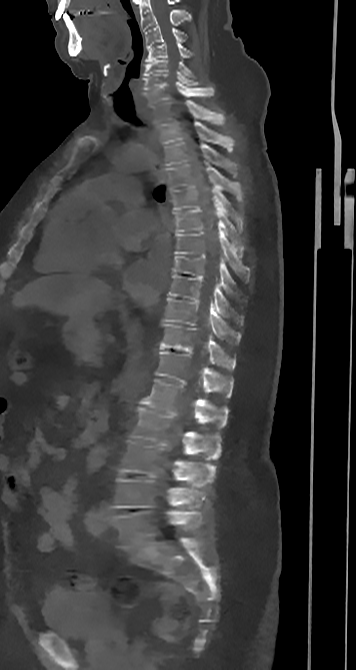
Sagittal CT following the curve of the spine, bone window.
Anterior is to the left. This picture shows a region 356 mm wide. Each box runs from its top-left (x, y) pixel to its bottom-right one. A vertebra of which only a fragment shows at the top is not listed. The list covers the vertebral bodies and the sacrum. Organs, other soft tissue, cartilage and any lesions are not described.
The vertebral bodies shown are:
- C2: (139, 0) to (158, 29) (cut by the top edge)
- C3: (145, 26) to (162, 42)
- C4: (149, 44) to (167, 57)
- C5: (145, 58) to (167, 71)
- C6: (145, 71) to (165, 86)
- C7: (148, 84) to (167, 101)
- T1: (155, 100) to (174, 119)
- T2: (160, 120) to (181, 139)
- T3: (166, 142) to (187, 161)
- T4: (168, 163) to (192, 185)
- T5: (172, 186) to (197, 207)
- T6: (177, 208) to (201, 229)
- T7: (177, 232) to (204, 251)
- T8: (175, 256) to (204, 275)
- T9: (172, 275) to (201, 297)
- T10: (166, 298) to (198, 321)
- T11: (162, 324) to (195, 349)
- T12: (159, 350) to (189, 377)
- L1: (148, 380) to (181, 411)
- L2: (134, 408) to (171, 441)
- L3: (123, 442) to (161, 473)
- L4: (117, 478) to (153, 505)
- L5: (117, 510) to (154, 545)
- Sacrum and coccyx: (130, 536) to (218, 651)